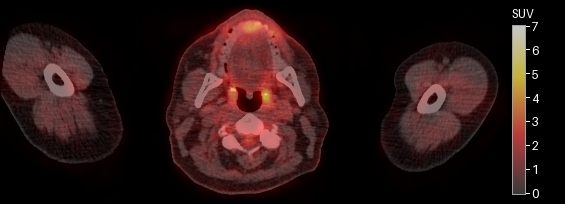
18F-FDG PET/CT, axial view; fused image.
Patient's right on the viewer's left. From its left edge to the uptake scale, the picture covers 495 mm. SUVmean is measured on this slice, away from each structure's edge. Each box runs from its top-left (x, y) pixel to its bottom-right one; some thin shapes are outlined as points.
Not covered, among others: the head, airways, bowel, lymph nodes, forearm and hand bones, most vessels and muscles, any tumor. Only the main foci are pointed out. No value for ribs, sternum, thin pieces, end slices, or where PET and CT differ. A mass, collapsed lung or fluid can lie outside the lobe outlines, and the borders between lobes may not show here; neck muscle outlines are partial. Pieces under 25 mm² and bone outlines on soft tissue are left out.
Level of the upper cervical spine.
| Structure | Location | Uptake |
|---|---|---|
| left humerus | (417, 84) to (445, 113) | mean SUV 0.8 |
| right humerus | (44, 63) to (73, 96) | mean SUV 0.7 |
| cervical vertebrae (parts of two levels) | (235, 115) to (260, 132) and (218, 125) to (227, 135) and (258, 128) to (279, 146) and (226, 136) to (240, 149) and (261, 138) to (274, 147) and (223, 138) to (228, 146) | - |
There is a focus of increased uptake at the level of the upper neck, left of the midline, in front of the spine (SUV up to 4.6 here), at (261, 89) to (270, 103). There is a focus of increased uptake at the level of the upper neck, over 4 cm in front of the spine, near the midline (SUV up to 3.9 here), at (245, 23) to (260, 30).